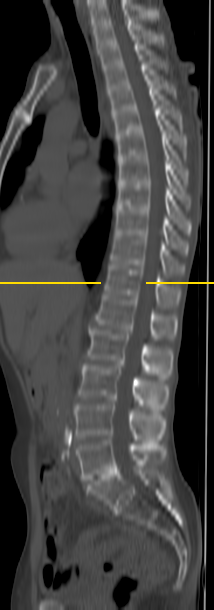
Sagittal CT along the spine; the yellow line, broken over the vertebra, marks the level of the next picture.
The slice is at T12.
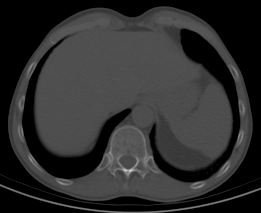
CT, axial slice, bone window.
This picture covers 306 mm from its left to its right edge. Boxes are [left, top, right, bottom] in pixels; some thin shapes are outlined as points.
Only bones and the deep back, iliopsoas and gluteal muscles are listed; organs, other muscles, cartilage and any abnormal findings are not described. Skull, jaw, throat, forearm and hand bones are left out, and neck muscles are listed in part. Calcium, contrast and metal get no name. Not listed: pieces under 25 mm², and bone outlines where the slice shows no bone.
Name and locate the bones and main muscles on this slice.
T12: [108, 126, 148, 177]. Left rib 7: [228, 65, 238, 80]. The left rib 8 is at [239, 100, 244, 115]. Left rib 9: [237, 131, 243, 145]. The left rib 10 is at [218, 161, 229, 176]. Left rib 11: [190, 182, 204, 188]. Left rib 12 at [147, 156, 161, 173]. The right rib 7 is at [27, 62, 36, 77]. The right rib 8 is at [19, 96, 24, 111]. Right rib 9 at [18, 125, 23, 141]. Right rib 10: [28, 153, 40, 170]. The right rib 11 is at [56, 178, 71, 184]. The right rib 12 is at [97, 154, 109, 170]. The left paraspinal muscles are at [130, 176, 183, 195]. Right paraspinal muscles at [78, 174, 122, 192].